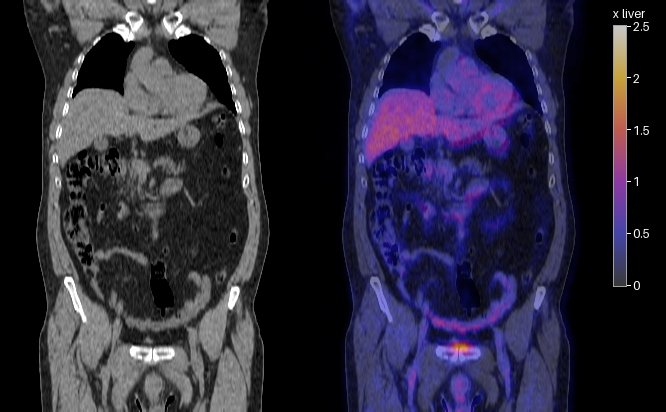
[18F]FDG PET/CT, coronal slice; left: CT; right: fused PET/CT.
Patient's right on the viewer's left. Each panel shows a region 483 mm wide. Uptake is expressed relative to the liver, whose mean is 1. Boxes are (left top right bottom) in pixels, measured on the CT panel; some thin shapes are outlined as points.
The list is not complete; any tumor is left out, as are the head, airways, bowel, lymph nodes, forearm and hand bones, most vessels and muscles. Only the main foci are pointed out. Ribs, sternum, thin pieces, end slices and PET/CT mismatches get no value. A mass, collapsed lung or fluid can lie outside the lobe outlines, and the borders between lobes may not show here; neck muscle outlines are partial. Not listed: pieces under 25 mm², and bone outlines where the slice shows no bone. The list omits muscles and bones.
The plane lies in the middle of the trunk.
Anatomy and uptake:
- Gallbladder: (94 137 107 149); about 0.7 x liver
- Liver: (58 87 184 168); mean uptake on this slice 1.0 times the whole liver's mean
- Middle lobe of the right lung: (73 66 123 96); about 0.2 x liver
- Upper lobe of the left lung: (170 34 235 108); about 0.2 x liver
- Upper lobe of the right lung: (81 34 133 68); about 0.2 x liver
- Pancreas: (157 156 186 174) and (127 162 142 199); about 0.4 x liver
- Stomach with its contents: (178 122 199 149); about 0.6 x liver
- Heart muscle: outline 168,75 196,75 197,78 201,78 206,87 206,99 199,111 196,111 195,114 170,114 169,111 166,111 159,97 165,97 175,109 193,109 200,99 200,87 191,77 181,77 180,80 175,80 174,83 167,83 166,78; about 0.8 x liver
- Right atrium: (123 72 154 114); about 0.6 x liver
- Left ventricle: (159 78 199 108); about 0.8 x liver
- Right ventricle: (152 97 168 114)
- Aorta: (131 47 159 86) and (151 218 158 239); about 0.5 x liver
- Left external iliac or femoral artery: (188 328 196 339)
- Left femoral artery: (197 350 202 367)
- Right external iliac artery: (114 318 119 327)
- Left external iliac or femoral vein: (189 334 196 364)
- Right external iliac or femoral vein: (112 325 120 345)
- Portal or splenic vein: (133 159 149 177) and (125 134 129 136)
- Pulmonary artery: (154 59 169 74); about 0.7 x liver